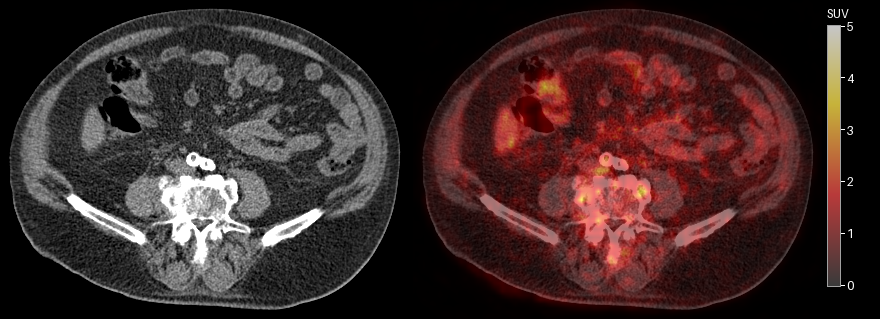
18F-FDG PET/CT, axial view; CT on the left, PET fused with CT on the right.
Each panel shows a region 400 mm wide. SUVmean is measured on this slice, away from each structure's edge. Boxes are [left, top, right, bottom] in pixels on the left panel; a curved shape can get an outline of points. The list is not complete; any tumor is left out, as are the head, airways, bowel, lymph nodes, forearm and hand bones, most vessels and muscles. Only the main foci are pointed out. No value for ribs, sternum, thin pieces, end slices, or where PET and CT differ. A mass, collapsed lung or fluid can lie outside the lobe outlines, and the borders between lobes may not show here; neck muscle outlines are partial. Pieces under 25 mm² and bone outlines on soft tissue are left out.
Lower abdomen, at the iliac crests.
[{"structure": "liver", "location": "[82, 106, 104, 150]", "uptake": "SUVmean 1.9"}, {"structure": "left common iliac artery", "location": "[201, 158, 215, 170]"}, {"structure": "right common iliac artery", "location": "[187, 152, 200, 165]"}, {"structure": "inferior vena cava", "location": "[170, 158, 186, 173]"}, {"structure": "left deep back muscles", "location": "[208, 235, 255, 290]", "uptake": "SUVmean 1.0"}, {"structure": "right deep back muscles", "location": "[150, 238, 192, 287]", "uptake": "SUVmean 0.8"}, {"structure": "right gluteus medius", "location": "[88, 221, 118, 237]"}, {"structure": "left psoas", "location": "[236, 171, 267, 217]", "uptake": "SUVmean 0.9"}, {"structure": "right psoas", "location": "[127, 177, 161, 214]", "uptake": "SUVmean 0.7"}, {"structure": "left ilium", "location": "outline 317,208 322,211 319,218 296,235 271,245 262,244 266,232", "uptake": "SUVmean 1.0"}, {"structure": "right ilium", "location": "outline 68,194 141,232 145,241 142,244 131,241 118,231 82,215 68,202", "uptake": "SUVmean 0.9"}, {"structure": "vertebrae (parts of two levels)", "location": "[154, 176, 250, 248] and [180, 231, 188, 242]", "uptake": "SUVmean 1.6"}]